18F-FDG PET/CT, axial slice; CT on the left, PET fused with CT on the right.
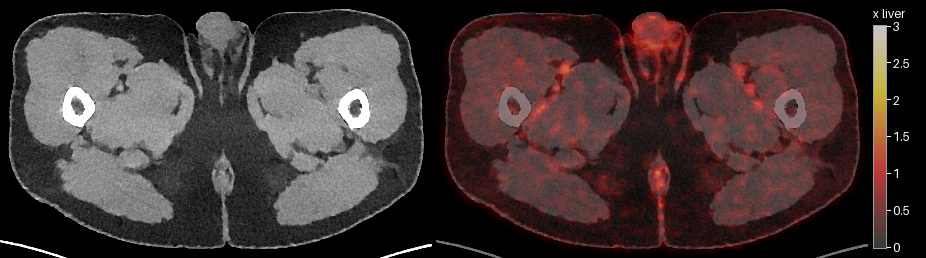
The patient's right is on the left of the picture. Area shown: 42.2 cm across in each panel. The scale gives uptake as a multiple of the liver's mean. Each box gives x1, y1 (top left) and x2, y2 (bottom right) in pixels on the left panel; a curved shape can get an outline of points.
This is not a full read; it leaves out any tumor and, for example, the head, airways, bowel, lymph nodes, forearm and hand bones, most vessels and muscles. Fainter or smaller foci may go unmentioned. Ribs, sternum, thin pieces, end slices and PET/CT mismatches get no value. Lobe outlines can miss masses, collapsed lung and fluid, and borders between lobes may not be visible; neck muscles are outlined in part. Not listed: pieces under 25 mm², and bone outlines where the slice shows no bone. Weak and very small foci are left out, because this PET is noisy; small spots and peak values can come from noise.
Upper thighs.
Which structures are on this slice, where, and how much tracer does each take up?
On this slice:
- Left gluteus maximus: x1=283 y1=145 x2=378 y2=220; mean uptake 0.3 times the liver's
- Right gluteus maximus: x1=63 y1=145 x2=165 y2=218; mean uptake 0.3 times the liver's
- Left femur: x1=338 y1=88 x2=371 y2=128; mean uptake 0.2 times the liver's
- Right femur: x1=61 y1=84 x2=94 y2=126; mean uptake 0.2 times the liver's